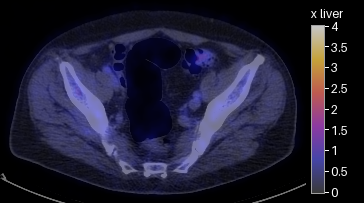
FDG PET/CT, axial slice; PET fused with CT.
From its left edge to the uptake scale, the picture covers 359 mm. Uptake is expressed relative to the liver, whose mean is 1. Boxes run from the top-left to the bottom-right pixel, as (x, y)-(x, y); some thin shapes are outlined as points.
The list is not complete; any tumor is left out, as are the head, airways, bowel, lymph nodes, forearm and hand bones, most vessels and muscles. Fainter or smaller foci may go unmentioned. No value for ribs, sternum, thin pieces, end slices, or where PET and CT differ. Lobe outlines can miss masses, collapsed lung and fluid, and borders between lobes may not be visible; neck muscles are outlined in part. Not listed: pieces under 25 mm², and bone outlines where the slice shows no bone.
The slice passes through the pelvis.
[{"structure": "left iliac artery", "location": "(192, 91)-(199, 97)"}, {"structure": "right external iliac artery", "location": "(103, 68)-(112, 76)"}, {"structure": "left external iliac vein", "location": "(189, 98)-(199, 109)"}, {"structure": "right iliac vein", "location": "(112, 78)-(118, 90)"}, {"structure": "left gluteus maximus", "location": "(191, 128)-(260, 175)", "uptake": "mean uptake 0.2 times the liver's"}, {"structure": "right gluteus maximus", "location": "outline (39, 124) (64, 130) (112, 160) (120, 173) (108, 173) (51, 146) (41, 138) (37, 127)", "uptake": "mean uptake 0.3 times the liver's"}, {"structure": "left gluteus medius", "location": "outline (273, 75) (280, 79) (282, 87) (282, 102) (277, 115) (267, 122) (246, 125) (224, 133) (240, 114) (264, 96)", "uptake": "mean uptake 0.3 times the liver's"}, {"structure": "right gluteus medius", "location": "(30, 70)-(74, 126)", "uptake": "mean uptake 0.4 times the liver's"}, {"structure": "left gluteus minimus", "location": "outline (261, 66) (267, 66) (271, 71) (262, 92) (250, 105) (230, 118) (232, 110) (250, 92)", "uptake": "mean uptake 0.3 times the liver's"}, {"structure": "right gluteus minimus", "location": "outline (50, 64) (58, 73) (63, 91) (84, 116) (86, 123) (68, 112) (52, 95) (46, 72)", "uptake": "mean uptake 0.4 times the liver's"}, {"structure": "left iliopsoas", "location": "outline (245, 56) (249, 56) (251, 60) (240, 69) (226, 88) (209, 100) (201, 96) (199, 87) (206, 75) (218, 74)", "uptake": "mean uptake 0.3 times the liver's"}, {"structure": "right iliopsoas", "location": "(66, 58)-(111, 100)", "uptake": "mean uptake 0.4 times the liver's"}, {"structure": "left ilium", "location": "outline (258, 55) (263, 60) (256, 68) (243, 100) (210, 136) (203, 152) (195, 157) (195, 141) (200, 137) (200, 125) (208, 105)", "uptake": "mean uptake 0.6 times the liver's"}, {"structure": "right ilium", "location": "outline (60, 61) (66, 62) (72, 68) (77, 79) (102, 105) (107, 121) (106, 141) (112, 146) (111, 151) (106, 150) (100, 134) (70, 99) (60, 71)", "uptake": "mean uptake 0.7 times the liver's"}, {"structure": "sacrum", "location": "(143, 163)-(166, 177) and outline (193, 144) (194, 161) (185, 172) (175, 171) (174, 170) (191, 153) and (119, 160)-(135, 173)"}]